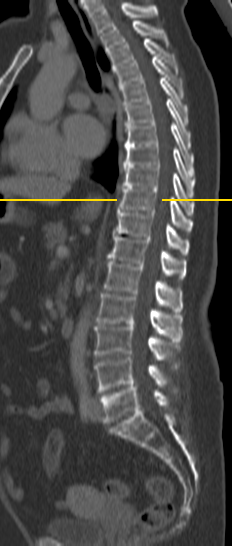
The yellow line on this side view shows where the following axial slice lies.
The line crosses the T10 vertebral body.
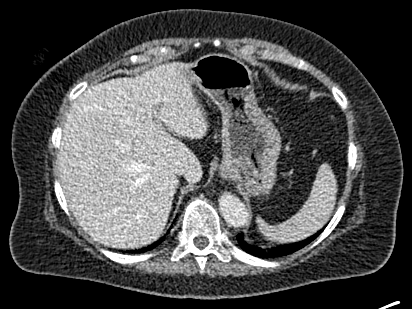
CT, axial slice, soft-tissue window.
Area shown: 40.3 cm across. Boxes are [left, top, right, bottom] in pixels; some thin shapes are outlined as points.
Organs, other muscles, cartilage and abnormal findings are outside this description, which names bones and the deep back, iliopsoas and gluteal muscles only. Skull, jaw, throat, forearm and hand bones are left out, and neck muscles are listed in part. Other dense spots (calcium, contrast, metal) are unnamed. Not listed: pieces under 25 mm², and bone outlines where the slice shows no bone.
Part of T9: [196, 257, 206, 267]. T10 vertebra: [171, 201, 230, 260]. The left 7th rib is at [333, 89, 346, 107]. Left 8th rib: [348, 144, 355, 168]. Left 9th rib at [311, 206, 343, 247]. Left 10th rib: outline 229,248 238,249 257,258 257,260 267,261 273,265 256,265 237,259 229,251 and [222, 234, 229, 245]. Right 7th rib at [70, 83, 86, 99]. Right 8th rib: [53, 129, 59, 147]. Right 9th rib at [56, 183, 69, 214]. Right 10th rib: [105, 252, 150, 262]. The left deep back muscles are at [207, 257, 250, 276]. Right deep back muscles at [148, 257, 196, 274].